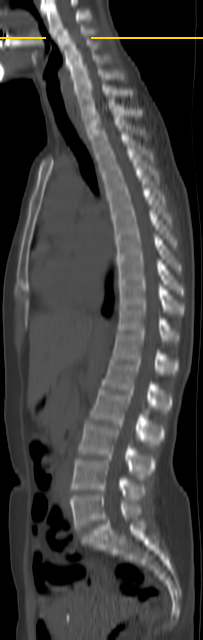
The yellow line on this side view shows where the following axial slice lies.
The slice is at C3.
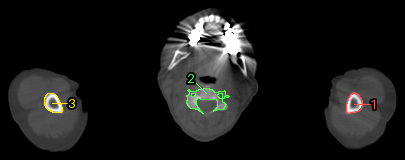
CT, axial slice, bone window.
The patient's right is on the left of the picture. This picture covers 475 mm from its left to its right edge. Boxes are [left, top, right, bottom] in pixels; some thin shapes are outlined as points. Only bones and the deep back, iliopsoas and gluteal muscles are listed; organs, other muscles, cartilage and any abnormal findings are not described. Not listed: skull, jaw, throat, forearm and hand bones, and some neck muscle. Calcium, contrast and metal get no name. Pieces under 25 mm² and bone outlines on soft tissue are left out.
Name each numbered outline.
1: left humerus
2: C3 vertebra
3: right humerus